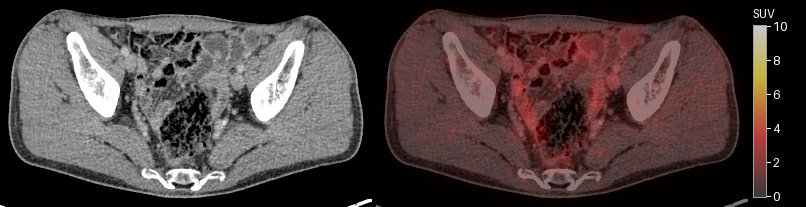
18F-FDG PET/CT, axial slice; left: CT; right: fused PET/CT.
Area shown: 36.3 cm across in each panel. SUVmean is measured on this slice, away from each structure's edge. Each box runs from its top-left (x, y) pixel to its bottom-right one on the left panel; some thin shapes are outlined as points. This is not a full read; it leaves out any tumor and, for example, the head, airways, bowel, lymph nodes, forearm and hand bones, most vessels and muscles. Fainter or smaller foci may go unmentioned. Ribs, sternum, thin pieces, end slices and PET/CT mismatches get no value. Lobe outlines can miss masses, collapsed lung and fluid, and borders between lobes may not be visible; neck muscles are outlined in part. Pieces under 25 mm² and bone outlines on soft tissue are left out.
Pelvic level.
| Structure | Location | Uptake |
|---|---|---|
| left external iliac artery | (237, 63) to (244, 71) | - |
| right external iliac artery | (120, 46) to (129, 54) | - |
| left external iliac vein | (231, 72) to (244, 88) | - |
| right external iliac vein | (125, 54) to (136, 71) | - |
| left gluteus maximus | outline (342, 120) (349, 131) (346, 144) (338, 150) (273, 165) (239, 181) (231, 179) (237, 163) (260, 146) (309, 137) | mean SUV 0.8 |
| right gluteus maximus | outline (26, 111) (49, 125) (116, 149) (138, 168) (141, 178) (135, 182) (126, 181) (107, 171) (39, 153) (26, 141) (23, 128) | mean SUV 0.7 |
| left gluteus medius | (273, 42) to (347, 134) | mean SUV 1.1 |
| right gluteus medius | (20, 42) to (70, 124) and (88, 128) to (98, 131) | mean SUV 0.8 |
| left gluteus minimus | outline (314, 42) (322, 43) (315, 81) (301, 107) (295, 113) (285, 114) (283, 112) (300, 78) (305, 52) | mean SUV 1.0 |
| right gluteus minimus | (46, 34) to (88, 108) | mean SUV 0.9 |
| left iliopsoas muscle | outline (291, 26) (299, 28) (299, 35) (285, 46) (277, 64) (258, 82) (248, 81) (244, 74) (247, 61) | mean SUV 1.0 |
| right iliopsoas muscle | outline (66, 17) (76, 17) (88, 23) (119, 51) (123, 67) (118, 76) (109, 74) (81, 36) (63, 25) | mean SUV 0.9 |
| left iliac bone | (251, 40) to (302, 121) | mean SUV 1.1 |
| right iliac bone | (66, 32) to (118, 116) | mean SUV 1.0 |
| sacrum | (142, 169) to (224, 190) | mean SUV 0.7 |